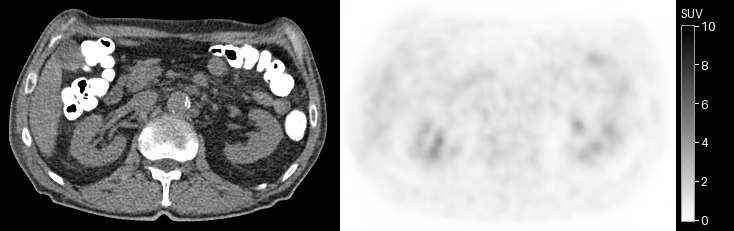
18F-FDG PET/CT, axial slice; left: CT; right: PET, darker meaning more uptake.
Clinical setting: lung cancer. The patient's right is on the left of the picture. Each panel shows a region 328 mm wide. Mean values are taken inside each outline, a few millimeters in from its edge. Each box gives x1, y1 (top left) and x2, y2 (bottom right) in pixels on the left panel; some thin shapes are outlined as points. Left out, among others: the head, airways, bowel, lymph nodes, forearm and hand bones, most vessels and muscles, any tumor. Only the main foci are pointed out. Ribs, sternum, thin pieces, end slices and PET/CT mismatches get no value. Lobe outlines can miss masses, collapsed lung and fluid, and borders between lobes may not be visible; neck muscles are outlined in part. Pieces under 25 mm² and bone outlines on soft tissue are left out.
Abdomen.
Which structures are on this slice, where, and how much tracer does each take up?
Anatomy and uptake:
Gallbladder: x1=56 y1=39 x2=81 y2=69; SUVmean about 1.2
Left kidney: x1=224 y1=109 x2=282 y2=163; SUVmean about 2.0
Right kidney: x1=70 y1=115 x2=125 y2=166; SUVmean about 2.2
Liver: x1=29 y1=55 x2=61 y2=154; SUVmean about 1.5
Pancreas: x1=119 y1=59 x2=157 y2=91; SUVmean about 1.6
Aorta: x1=167 y1=92 x2=189 y2=112; SUVmean about 1.2
Inferior vena cava: x1=132 y1=90 x2=157 y2=108; SUVmean about 1.2
Left deep back muscles: x1=172 y1=180 x2=245 y2=211; SUVmean about 0.6
Right deep back muscles: x1=87 y1=178 x2=160 y2=208; SUVmean about 0.6
Left psoas: x1=199 y1=153 x2=205 y2=166
Right psoas: x1=127 y1=144 x2=137 y2=163
Vertebra: x1=138 y1=129 x2=197 y2=160 and outline 152,170 180,173 178,179 169,181 168,205 163,203 163,183 153,177; SUVmean about 1.2
Right ribs: x1=26 y1=73 x2=35 y2=91 and x1=22 y1=129 x2=31 y2=145 and x1=49 y1=172 x2=61 y2=183
Left ribs: x1=309 y1=104 x2=315 y2=125 and x1=283 y1=164 x2=297 y2=180 and x1=258 y1=184 x2=265 y2=188